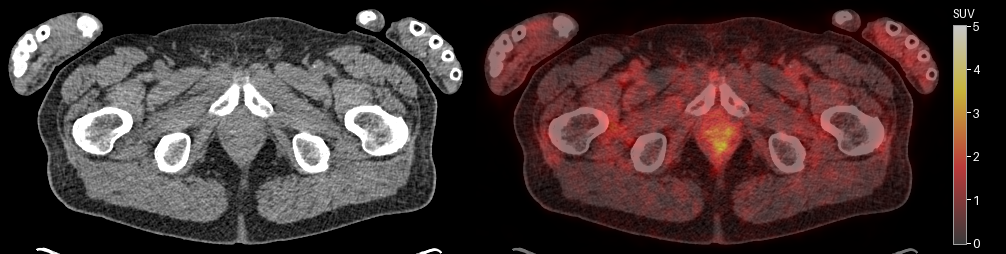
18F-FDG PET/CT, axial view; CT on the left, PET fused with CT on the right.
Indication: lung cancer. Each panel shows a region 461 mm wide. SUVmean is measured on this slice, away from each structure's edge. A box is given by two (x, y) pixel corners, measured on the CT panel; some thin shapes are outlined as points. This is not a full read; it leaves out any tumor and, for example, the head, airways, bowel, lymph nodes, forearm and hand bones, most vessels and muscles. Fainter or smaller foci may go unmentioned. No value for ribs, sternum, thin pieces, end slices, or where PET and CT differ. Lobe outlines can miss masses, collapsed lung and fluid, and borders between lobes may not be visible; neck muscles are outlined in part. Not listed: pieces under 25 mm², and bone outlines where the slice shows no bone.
Pelvis.
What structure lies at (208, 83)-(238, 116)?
Right pubic bone, SUVmean about 1.1.
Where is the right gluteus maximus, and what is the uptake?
At (75, 157)-(223, 220); SUVmean about 0.5.
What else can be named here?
Left iliopsoas: (333, 80)-(368, 102); SUVmean about 0.7
Left pubic bone: (244, 81)-(274, 119); SUVmean about 1.1
Left femur: (345, 105)-(407, 155); SUVmean about 0.6
Right ischium: (155, 132)-(189, 171); SUVmean about 0.6
Right femur: (73, 107)-(131, 154); SUVmean about 0.6
Left ischium: (293, 132)-(329, 173); SUVmean about 0.6
Left gluteus maximus: (261, 158)-(408, 222); SUVmean about 0.6
Right iliopsoas: (111, 80)-(144, 107); SUVmean about 0.9